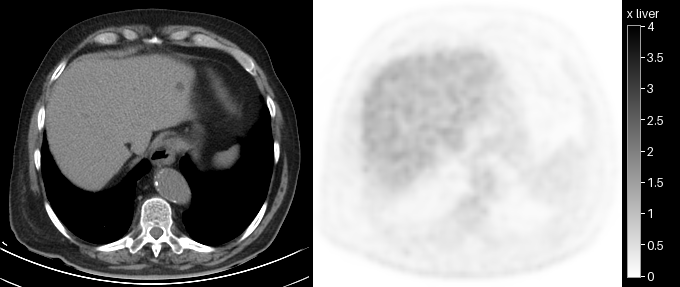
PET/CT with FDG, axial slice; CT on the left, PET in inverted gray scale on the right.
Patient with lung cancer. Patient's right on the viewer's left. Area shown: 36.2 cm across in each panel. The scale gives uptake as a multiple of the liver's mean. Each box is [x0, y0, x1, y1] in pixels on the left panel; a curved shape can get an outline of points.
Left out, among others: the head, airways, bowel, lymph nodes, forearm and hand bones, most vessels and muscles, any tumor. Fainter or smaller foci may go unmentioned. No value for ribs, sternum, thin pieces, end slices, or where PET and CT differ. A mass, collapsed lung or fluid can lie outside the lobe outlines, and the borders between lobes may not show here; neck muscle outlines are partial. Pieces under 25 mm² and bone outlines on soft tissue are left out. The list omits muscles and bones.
Lower chest and upper abdomen.
Liver [47, 55, 189, 187]: mean uptake on this slice 0.9 times the whole liver's mean. Left lower lobe, [180, 125, 273, 245], mean uptake 0.2 times the liver's. Right lower lobe [40, 137, 150, 242]: mean uptake 0.3 times the liver's. Left upper lobe: [256, 109, 269, 128]. Spleen at [215, 148, 234, 165]. The aorta is at [154, 168, 191, 203], mean uptake 0.6 times the liver's. The inferior vena cava is at [131, 140, 139, 151].